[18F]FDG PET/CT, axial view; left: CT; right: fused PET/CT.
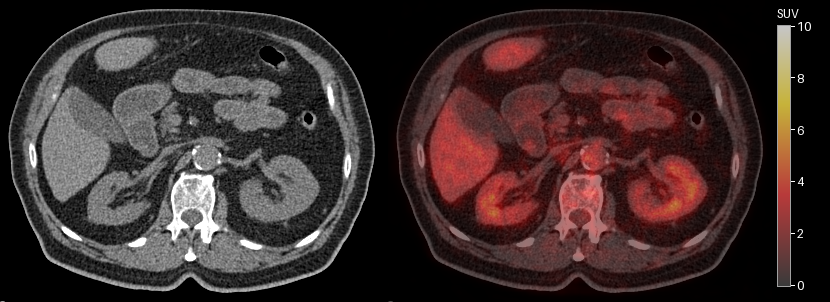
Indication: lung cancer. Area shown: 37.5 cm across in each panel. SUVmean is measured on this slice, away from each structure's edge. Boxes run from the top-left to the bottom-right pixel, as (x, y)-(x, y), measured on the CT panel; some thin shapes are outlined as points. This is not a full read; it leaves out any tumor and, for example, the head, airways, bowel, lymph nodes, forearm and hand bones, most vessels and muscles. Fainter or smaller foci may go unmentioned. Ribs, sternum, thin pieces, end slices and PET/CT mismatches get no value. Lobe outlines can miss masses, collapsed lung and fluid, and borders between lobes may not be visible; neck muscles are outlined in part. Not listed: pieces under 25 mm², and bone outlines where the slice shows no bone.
The slice passes through the abdomen.
[{"structure": "gallbladder", "location": "(68, 90)-(121, 141)", "uptake": "SUVmean 1.0, well below the liver"}, {"structure": "left kidney", "location": "(239, 154)-(318, 221)", "uptake": "SUVmean 3.3, similar to the liver"}, {"structure": "right kidney", "location": "(87, 171)-(149, 224)", "uptake": "SUVmean 3.4, similar to the liver"}, {"structure": "liver", "location": "(42, 87)-(109, 201) and (95, 37)-(155, 70)", "uptake": "SUVmean 3.0"}, {"structure": "pancreas", "location": "(159, 102)-(178, 133)", "uptake": "SUVmean 1.6, below the liver"}, {"structure": "stomach", "location": "(121, 82)-(171, 112)", "uptake": "SUVmean 1.3, below the liver"}, {"structure": "aorta", "location": "(193, 144)-(220, 169)", "uptake": "SUVmean 2.9, similar to the liver"}, {"structure": "inferior vena cava", "location": "(162, 145)-(177, 155)"}, {"structure": "portal and splenic vein", "location": "(173, 114)-(180, 123)"}, {"structure": "left deep back muscles", "location": "(198, 234)-(263, 270)", "uptake": "SUVmean 0.9"}, {"structure": "right deep back muscles", "location": "(115, 234)-(184, 267)", "uptake": "SUVmean 0.9"}, {"structure": "left psoas", "location": "(219, 194)-(224, 216)"}, {"structure": "right psoas", "location": "(159, 199)-(167, 216)"}, {"structure": "vertebrae (parts of two levels)", "location": "(167, 174)-(226, 241) and (185, 248)-(194, 260)", "uptake": "SUVmean 2.5"}, {"structure": "right ribs", "location": "(30, 144)-(35, 166) and (61, 227)-(80, 240) and (127, 237)-(144, 246)"}, {"structure": "left ribs", "location": "(345, 154)-(349, 175) and (296, 230)-(318, 246) and (241, 241)-(261, 249)"}]
On PET there is increased uptake at (283, 202)-(289, 207), in or next to the left kidney (peak SUV 5.2 in this picture).